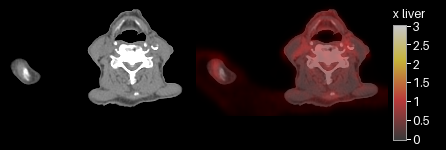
18F-FDG PET/CT, axial view; left: CT; right: fused PET/CT.
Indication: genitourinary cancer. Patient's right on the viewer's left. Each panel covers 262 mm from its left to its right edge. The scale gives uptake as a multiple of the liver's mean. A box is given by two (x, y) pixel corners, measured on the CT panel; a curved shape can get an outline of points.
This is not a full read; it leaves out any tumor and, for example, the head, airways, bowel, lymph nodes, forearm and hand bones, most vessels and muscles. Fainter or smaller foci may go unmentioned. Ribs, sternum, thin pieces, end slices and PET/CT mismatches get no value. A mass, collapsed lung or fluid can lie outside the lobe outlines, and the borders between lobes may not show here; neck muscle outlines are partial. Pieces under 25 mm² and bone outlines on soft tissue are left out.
The slice passes through the middle of the neck.
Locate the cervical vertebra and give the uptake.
Outline (122, 45) (126, 46) (124, 48) (126, 52) (134, 52) (139, 48) (143, 51) (148, 49) (144, 56) (151, 57) (151, 66) (139, 68) (133, 76) (135, 81) (133, 83) (131, 75) (123, 67) (111, 65) (111, 56) (116, 58) (121, 56) (115, 49) (119, 50); mean uptake 0.5 times the liver's.
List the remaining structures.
Right clavicle: (23, 69)-(28, 76)